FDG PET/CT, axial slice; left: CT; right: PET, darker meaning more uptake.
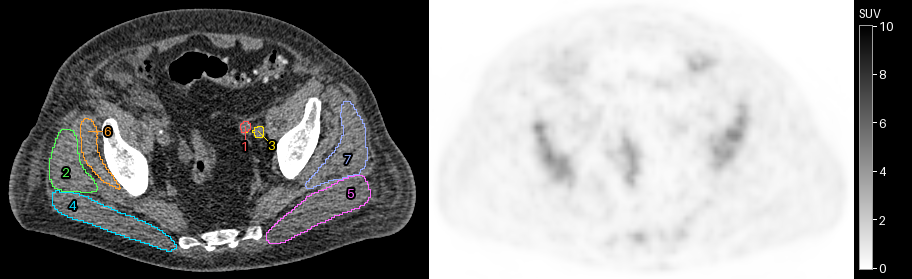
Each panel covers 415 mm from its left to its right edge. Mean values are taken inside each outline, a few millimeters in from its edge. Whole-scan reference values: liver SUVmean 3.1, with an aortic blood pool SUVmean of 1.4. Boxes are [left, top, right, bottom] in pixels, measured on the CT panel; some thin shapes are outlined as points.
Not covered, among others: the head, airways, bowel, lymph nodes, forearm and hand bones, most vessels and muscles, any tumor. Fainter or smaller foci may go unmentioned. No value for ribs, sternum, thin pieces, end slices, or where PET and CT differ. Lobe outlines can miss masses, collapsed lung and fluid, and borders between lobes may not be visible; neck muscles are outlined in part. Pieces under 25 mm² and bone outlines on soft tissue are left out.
The slice passes through the pelvis.
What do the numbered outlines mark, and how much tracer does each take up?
1: left external iliac artery
2: right gluteus medius, mean SUV 0.4
3: left external iliac vein
4: right gluteus maximus, mean SUV 0.5
5: left gluteus maximus, mean SUV 0.6
6: right gluteus minimus, mean SUV 0.6
7: left gluteus medius, mean SUV 0.5
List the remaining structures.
Right external iliac artery: [149, 118, 160, 129]
Right external iliac vein: [157, 130, 170, 145]
Left gluteus minimus: [311, 96, 342, 166]; mean SUV 0.8
Left iliopsoas muscle: [264, 79, 319, 135]; mean SUV 0.8
Right iliopsoas muscle: [98, 103, 151, 151]; mean SUV 0.8
Left iliac bone: [277, 98, 320, 179]; mean SUV 2.8
Right iliac bone: [103, 119, 148, 195]; mean SUV 2.9
Sacrum: [180, 230, 239, 251] and [243, 227, 260, 239]; mean SUV 1.5